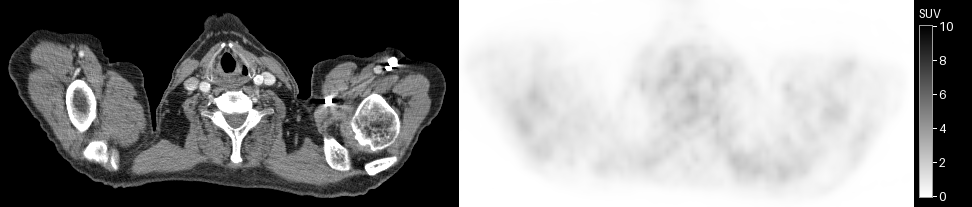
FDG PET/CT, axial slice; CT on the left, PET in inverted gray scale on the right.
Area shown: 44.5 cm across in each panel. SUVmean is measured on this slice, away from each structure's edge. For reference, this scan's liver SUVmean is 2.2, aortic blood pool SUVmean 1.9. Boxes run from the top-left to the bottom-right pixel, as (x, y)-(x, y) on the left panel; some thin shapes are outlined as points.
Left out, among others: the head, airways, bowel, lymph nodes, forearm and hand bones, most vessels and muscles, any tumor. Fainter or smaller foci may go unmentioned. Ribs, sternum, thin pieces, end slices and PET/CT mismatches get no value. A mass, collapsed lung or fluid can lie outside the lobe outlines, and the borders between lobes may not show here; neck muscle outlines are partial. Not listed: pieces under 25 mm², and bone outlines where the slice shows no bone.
Lower neck.
Left deep back muscles (part) (244, 133)-(266, 162): SUVmean about 1.2. The right deep back muscles (part) are at (200, 132)-(226, 159), SUVmean about 1.3. Left clavicle, (324, 139)-(350, 169), SUVmean about 1.4. The right clavicle is at (112, 156)-(115, 165). Left humerus, (350, 94)-(399, 151), SUVmean about 1.1. The right humerus is at (66, 79)-(95, 132), SUVmean about 1.7. Left scapula (366, 156)-(395, 174): SUVmean about 0.5. The right scapula is at (84, 142)-(107, 160). Cervical vertebrae (parts of two levels) (210, 91)-(249, 110) and (235, 100)-(251, 111) and (217, 105)-(231, 111) and outline (263, 109) (273, 109) (273, 113) (263, 114) (240, 138) (240, 161) (237, 162) (230, 159) (234, 151) (232, 137) (211, 117) (201, 114) (203, 111) (219, 112) (226, 124) (236, 129) (246, 121) (250, 111): SUVmean about 2.3.